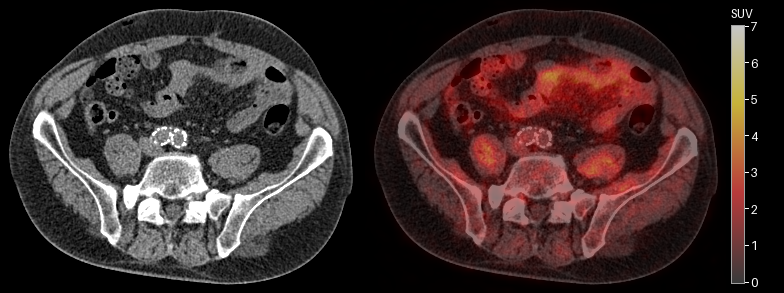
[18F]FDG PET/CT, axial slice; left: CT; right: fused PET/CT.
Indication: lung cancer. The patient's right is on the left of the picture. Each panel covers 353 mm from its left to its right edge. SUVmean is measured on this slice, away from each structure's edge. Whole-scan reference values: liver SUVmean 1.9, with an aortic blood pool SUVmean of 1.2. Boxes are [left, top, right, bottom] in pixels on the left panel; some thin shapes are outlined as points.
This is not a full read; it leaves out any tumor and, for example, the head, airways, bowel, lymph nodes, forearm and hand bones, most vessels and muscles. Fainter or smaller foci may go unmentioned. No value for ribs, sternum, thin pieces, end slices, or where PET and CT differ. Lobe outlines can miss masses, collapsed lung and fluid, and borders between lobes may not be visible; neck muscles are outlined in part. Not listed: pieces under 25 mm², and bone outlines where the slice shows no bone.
Pelvic level.
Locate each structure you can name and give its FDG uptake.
Left common iliac artery, [171, 129, 187, 148], SUVmean 1.3, below the liver. The right common iliac artery is at [151, 126, 170, 145], SUVmean 1.8, similar to the liver. The right common iliac vein is at [140, 140, 154, 155]. The left deep back muscles are at [177, 228, 213, 264], SUVmean 1.0. The right deep back muscles are at [125, 220, 165, 259], SUVmean 0.9. The left gluteus maximus is at [243, 240, 271, 253]. The left gluteus medius is at [246, 162, 330, 236], SUVmean 1.0. Right gluteus medius outline 38,145 44,146 57,164 81,183 96,208 96,221 89,221 58,195 38,158: SUVmean 0.7. Left iliopsoas, [209, 145, 258, 178] and outline 302,140 305,140 305,145 301,158 282,181 250,192 240,190 246,183 284,166, SUVmean 2.2. The right psoas is at [106, 136, 139, 173], SUVmean 2.5. Right iliacus: [75, 159, 101, 178]. The left ilium is at outline 318,125 325,128 331,138 332,154 311,172 258,204 246,219 237,246 223,258 220,256 216,239 223,232 235,196 252,195 285,181 301,161 313,128, SUVmean 1.0. The right ilium is at outline 44,110 53,116 60,144 70,160 116,193 114,206 120,225 116,244 110,244 101,233 100,211 94,196 32,132 35,118, SUVmean 0.9. Sacrum, [196, 193, 231, 220] and [123, 190, 136, 207], SUVmean 1.3. The vertebra is at [126, 156, 206, 198] and [141, 205, 162, 224] and [184, 210, 203, 223], SUVmean 1.4.